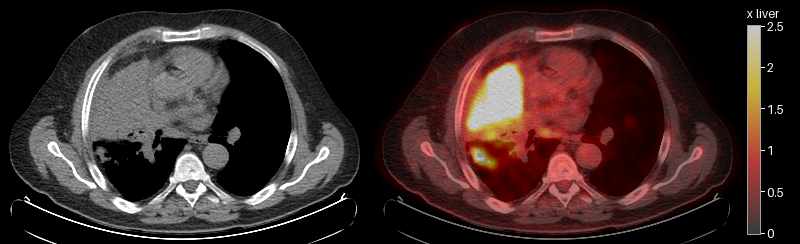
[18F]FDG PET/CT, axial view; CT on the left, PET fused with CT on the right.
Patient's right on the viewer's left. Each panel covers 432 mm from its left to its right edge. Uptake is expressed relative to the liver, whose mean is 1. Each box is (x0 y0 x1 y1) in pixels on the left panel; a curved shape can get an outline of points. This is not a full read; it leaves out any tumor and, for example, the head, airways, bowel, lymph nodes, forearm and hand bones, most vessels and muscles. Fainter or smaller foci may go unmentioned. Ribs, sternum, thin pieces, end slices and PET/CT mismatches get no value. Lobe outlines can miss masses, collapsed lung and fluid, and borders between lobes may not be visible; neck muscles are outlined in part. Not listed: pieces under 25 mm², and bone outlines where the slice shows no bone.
Chest.
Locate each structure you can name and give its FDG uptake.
Anatomy and uptake:
Left lower lobe: (209 101 290 195) and (216 128 224 135); mean uptake 0.2 times the liver's
Right lower lobe: (94 133 186 201); mean uptake 0.6 times the liver's outside the focus
Right middle lobe: outline 102,87 109,88 99,103 93,126 99,132 108,129 114,129 114,132 96,138 92,128 92,115 94,114 97,93 and (119 120 140 133)
Left upper lobe: (214 41 287 129); mean uptake 0.2 times the liver's
Left atrium: (184 108 195 118)
Aorta: (154 71 186 97) and (202 143 228 168); mean uptake 0.8 times the liver's
Junction of the right ventricular outflow tract and the main pulmonary artery: (173 49 212 85); mean uptake 0.7 times the liver's
Pulmonary artery: (153 112 170 125) and (232 130 239 137)
Left deep back muscles: (196 197 226 215); mean uptake 0.4 times the liver's
Right deep back muscles: (160 198 189 216); mean uptake 0.4 times the liver's
Left scapula: outline 323,147 326,147 328,150 327,155 323,159 311,164 296,182 279,188 286,183 296,180
Right scapula: outline 50,142 54,142 57,145 60,152 72,164 77,174 84,180 93,183 95,187 90,187 77,178 70,165 62,157 55,155 49,150 48,144
Sternum: (164 30 199 41)
Vertebrae (parts of two levels): (174 155 204 181) and (197 184 204 191) and (177 186 183 191) and (177 191 202 205) and (210 197 217 201)
Right ribs: outline 107,60 91,93 86,131 83,134 82,110 87,88 95,72 and (90 166 105 189) and (153 177 176 201) and (114 198 139 212)
Left ribs: (240 37 278 70) and (285 133 296 163) and (205 176 224 198) and (246 184 274 204)
Increased uptake in the chest, right of the midline, next to the right middle lobe and the right lower lobe covers (93 63 150 140) (peak over 2.5 x liver, where the scale ends). A focus of increased uptake lies in the right lung field, in or next to the right lower lobe, at (99 147 122 167); peak over 2.5 x liver, where the scale ends. A focus of increased uptake lies in the right lower lobe, at (124 140 130 143); peak uptake 1.5 times the liver's mean.